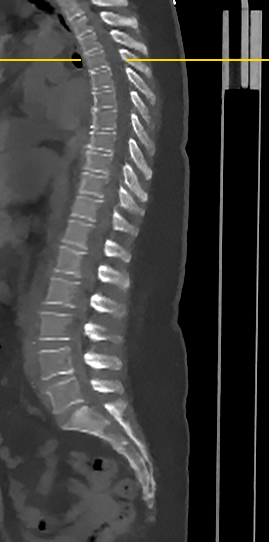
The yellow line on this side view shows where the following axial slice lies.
The line runs through the body of T4.
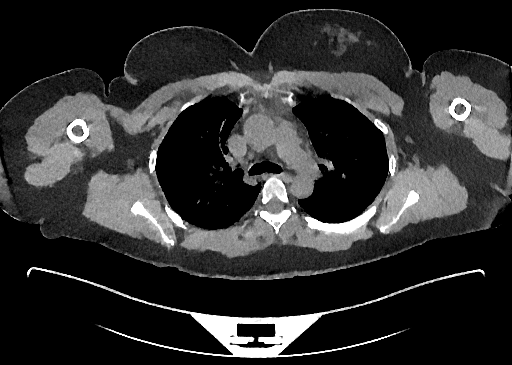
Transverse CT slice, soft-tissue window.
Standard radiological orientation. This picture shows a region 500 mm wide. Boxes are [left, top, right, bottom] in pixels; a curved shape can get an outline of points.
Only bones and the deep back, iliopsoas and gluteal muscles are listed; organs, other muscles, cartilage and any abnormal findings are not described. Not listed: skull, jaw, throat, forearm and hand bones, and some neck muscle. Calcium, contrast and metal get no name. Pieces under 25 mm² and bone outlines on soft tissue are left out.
Labeled structures:
- T4 vertebra: [261, 179, 287, 204] and [261, 213, 289, 233]
- Left 3rd rib: [374, 118, 387, 131]
- Left 4th rib: [389, 154, 394, 174]
- Left 5th rib: outline 375,205 376,210 364,224 344,233 312,227 304,218 322,223 348,223
- Right 2nd rib: [181, 100, 194, 108]
- Right 3rd rib: [149, 149, 156, 170]
- Right 4th rib: [164, 206, 183, 227]
- Sternum: [242, 86, 291, 103]
- Left humerus: [450, 97, 470, 119]
- Right humerus: [66, 119, 88, 142]
- Left scapula: [381, 191, 418, 232]
- Right scapula: outline 136,202 139,202 145,208 163,233 172,240 172,244 167,244 164,241 158,229 148,219 132,212 132,206
- Left deep back muscles: [281, 218, 310, 241]
- Right deep back muscles: [244, 222, 273, 242]